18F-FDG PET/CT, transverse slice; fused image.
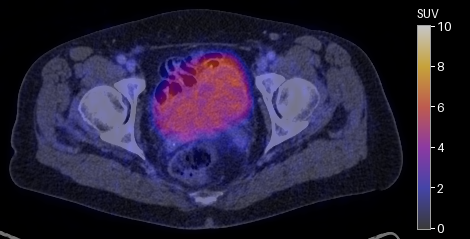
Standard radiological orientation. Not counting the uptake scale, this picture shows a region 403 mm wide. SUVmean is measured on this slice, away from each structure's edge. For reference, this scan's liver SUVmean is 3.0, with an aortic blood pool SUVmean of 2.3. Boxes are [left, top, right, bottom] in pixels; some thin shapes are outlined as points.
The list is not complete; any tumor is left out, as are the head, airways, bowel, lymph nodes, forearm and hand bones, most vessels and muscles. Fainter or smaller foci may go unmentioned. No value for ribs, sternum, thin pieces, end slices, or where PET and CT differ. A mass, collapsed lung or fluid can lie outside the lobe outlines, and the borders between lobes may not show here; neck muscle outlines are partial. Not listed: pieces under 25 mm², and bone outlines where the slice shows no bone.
The slice passes through the pelvis.
| Structure | Location | Uptake |
|---|---|---|
| urinary bladder | [162, 65, 247, 130] | peak SUV 6.1 in this picture |
| left external iliac or femoral artery | [268, 50, 274, 58] | - |
| right external iliac or femoral artery | [117, 55, 125, 63] | - |
| left external iliac or femoral vein | [257, 56, 268, 69] | - |
| right external iliac or femoral vein | [126, 61, 134, 72] | - |
| left gluteus maximus | outline 355,132 364,136 365,149 351,165 303,178 248,205 226,203 226,196 255,173 312,144 344,138 | SUVmean 0.6 |
| right gluteus maximus | [44, 150, 183, 208] | SUVmean 0.6 |
| left gluteus medius | [329, 84, 359, 137] | SUVmean 0.8 |
| right gluteus medius | [35, 99, 68, 149] | SUVmean 0.8 |
| left gluteus minimus | [315, 76, 337, 128] | SUVmean 0.9 |
| right gluteus minimus | [60, 115, 82, 137] | - |
| left iliopsoas | [272, 46, 311, 74] | SUVmean 0.8 |
| right iliopsoas | [83, 56, 122, 78] | SUVmean 0.8 |
| left hip bone around the acetabulum | outline 266,73 276,73 284,78 284,85 271,95 274,109 277,112 277,107 289,118 307,122 296,134 268,149 272,135 271,115 255,83 255,76 | SUVmean 1.1 |
| right hip bone around the acetabulum | [101, 78, 145, 157] | SUVmean 1.2 |
| coccyx or lowest sacrum | [197, 193, 217, 203] | - |
| left femur | [276, 77, 319, 121] | SUVmean 0.8 |
| right femur | [78, 85, 126, 132] | SUVmean 0.8 |